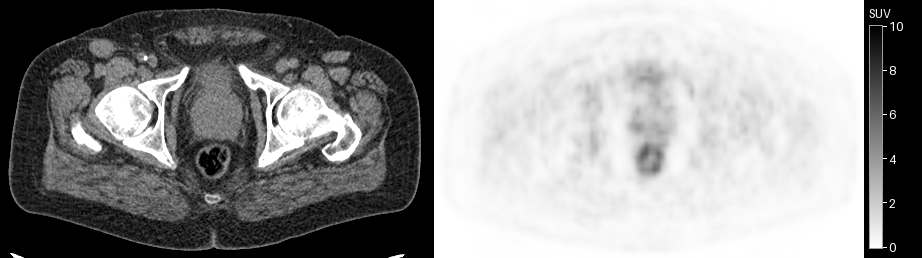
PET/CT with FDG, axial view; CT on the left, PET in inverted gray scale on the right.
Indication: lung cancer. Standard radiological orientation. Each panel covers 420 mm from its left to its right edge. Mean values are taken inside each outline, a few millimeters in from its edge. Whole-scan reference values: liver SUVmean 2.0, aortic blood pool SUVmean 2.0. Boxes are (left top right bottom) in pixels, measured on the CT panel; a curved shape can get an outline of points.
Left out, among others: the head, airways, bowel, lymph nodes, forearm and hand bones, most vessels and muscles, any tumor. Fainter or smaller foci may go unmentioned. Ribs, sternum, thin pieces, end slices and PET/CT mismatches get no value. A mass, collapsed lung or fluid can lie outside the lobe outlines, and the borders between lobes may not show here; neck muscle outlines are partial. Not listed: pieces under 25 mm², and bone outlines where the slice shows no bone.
Pelvic level.
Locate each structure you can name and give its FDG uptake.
Bladder (192 63 235 94): SUV up to 4.1 here. Left femoral artery at (289 57 299 67). Right femoral artery at (136 53 146 61). Left femoral vein: (275 59 288 72). The right femoral vein is at (147 54 157 67). Left gluteus maximus (240 154 382 220): mean SUV 0.6. Right gluteus maximus (47 151 185 220): mean SUV 0.7. Right gluteus medius, (49 91 78 147), mean SUV 1.1. Left iliopsoas muscle, (304 67 336 101), mean SUV 0.9. Right iliopsoas muscle, (107 57 134 76), mean SUV 0.9. Left pelvic bone around the acetabulum, outline 238,65 288,87 285,95 272,105 272,118 276,124 280,123 279,120 286,130 303,139 299,147 284,152 263,167 258,166 258,162 267,139 266,96 247,86 236,69, mean SUV 1.4. The right pelvic bone around the acetabulum is at outline 186,67 189,69 185,79 171,91 163,110 163,138 172,160 171,166 167,166 151,153 127,146 121,137 148,128 158,113 155,102 138,85 147,80 175,76, mean SUV 1.6. Coccyx or lowest sacrum at (206 194 220 203). The left femur is at (277 88 360 160), mean SUV 1.1. Right femur (94 86 150 139) and (72 121 100 151): mean SUV 0.9.
Further areas of uptake in the abdomen or pelvis: (203 143 228 172); SUV up to 6.4 here.